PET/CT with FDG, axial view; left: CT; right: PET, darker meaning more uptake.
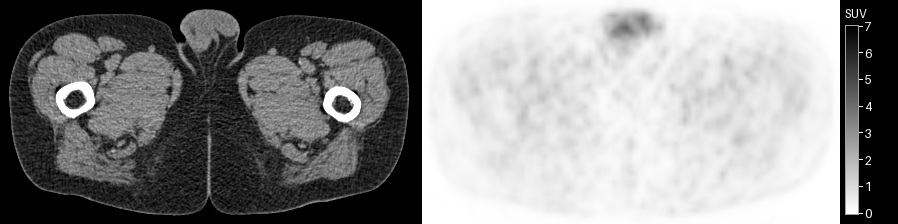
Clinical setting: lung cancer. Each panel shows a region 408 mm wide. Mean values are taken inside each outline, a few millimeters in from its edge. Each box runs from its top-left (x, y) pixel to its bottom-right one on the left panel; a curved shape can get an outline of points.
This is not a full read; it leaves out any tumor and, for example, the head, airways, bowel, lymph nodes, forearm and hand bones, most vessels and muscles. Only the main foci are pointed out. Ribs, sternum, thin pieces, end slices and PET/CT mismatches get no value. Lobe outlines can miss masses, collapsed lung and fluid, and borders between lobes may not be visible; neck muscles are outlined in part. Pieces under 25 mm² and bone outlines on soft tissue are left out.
Upper thighs.
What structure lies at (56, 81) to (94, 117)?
Right femur, SUVmean 0.6.
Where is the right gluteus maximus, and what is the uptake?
At (58, 131) to (130, 181); SUVmean 0.7.
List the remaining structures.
Left femur: (323, 86) to (360, 121); SUVmean 0.6
Left gluteus maximus: (291, 133) to (356, 181); SUVmean 0.7